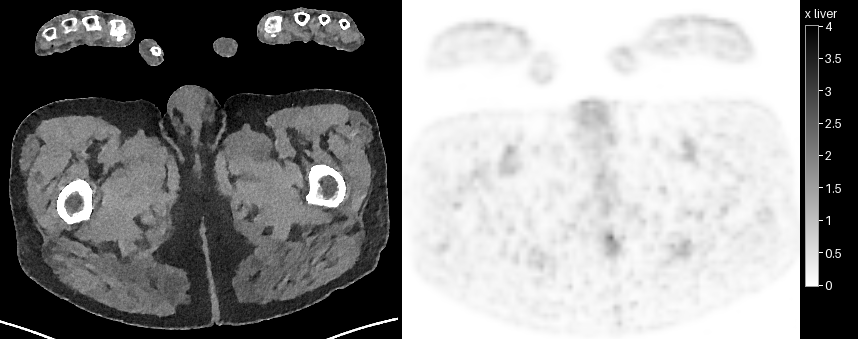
FDG PET/CT, axial slice; left: CT; right: PET, darker meaning more uptake.
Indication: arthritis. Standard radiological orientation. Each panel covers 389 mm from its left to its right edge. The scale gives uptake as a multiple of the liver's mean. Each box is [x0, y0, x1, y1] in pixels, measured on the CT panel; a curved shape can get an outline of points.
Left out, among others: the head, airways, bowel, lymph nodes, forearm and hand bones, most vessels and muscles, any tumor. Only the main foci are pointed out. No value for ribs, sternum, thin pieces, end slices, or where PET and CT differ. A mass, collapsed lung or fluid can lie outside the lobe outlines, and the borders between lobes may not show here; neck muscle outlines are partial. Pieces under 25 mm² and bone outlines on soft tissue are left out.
Level of the upper thighs, below the pelvic bones.
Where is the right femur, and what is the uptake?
At [56, 179, 92, 224]; mean uptake 0.3 times the liver's.
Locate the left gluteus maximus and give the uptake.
At [238, 223, 357, 301]; mean uptake 0.3 times the liver's.
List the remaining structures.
Right gluteus maximus: [47, 242, 186, 311]; mean uptake 0.2 times the liver's
Left femur: [306, 164, 345, 207]; mean uptake 0.3 times the liver's